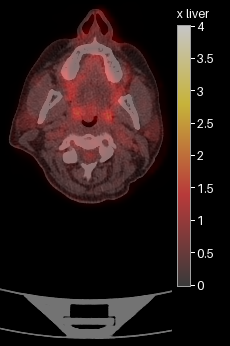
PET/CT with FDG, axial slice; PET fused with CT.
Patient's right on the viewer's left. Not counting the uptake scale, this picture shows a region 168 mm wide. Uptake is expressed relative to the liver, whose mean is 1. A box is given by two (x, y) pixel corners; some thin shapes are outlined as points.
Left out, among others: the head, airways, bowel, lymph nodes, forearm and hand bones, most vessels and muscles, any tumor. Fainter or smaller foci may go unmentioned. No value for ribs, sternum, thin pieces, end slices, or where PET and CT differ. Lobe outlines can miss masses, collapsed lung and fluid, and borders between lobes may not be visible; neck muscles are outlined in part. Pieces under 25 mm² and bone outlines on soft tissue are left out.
Level of the upper cervical spine.
Structures:
- Cervical vertebrae (parts of two levels): (59, 134)-(115, 161) and (68, 150)-(76, 163) and (64, 151)-(72, 163) and (81, 162)-(96, 178); mean uptake 0.6 times the liver's
Focal uptake at the level of the upper neck, right of the midline, in front of the spine, at (74, 108)-(81, 117): peak uptake 1.6 times the liver's mean. A focus of increased uptake lies at the level of the upper neck, left of the midline, in front of the spine, at (104, 112)-(111, 119); peak uptake 1.6 times the liver's mean.